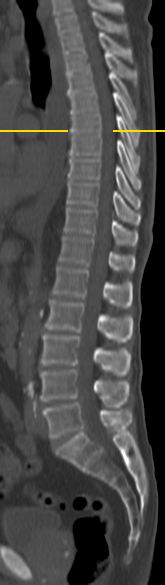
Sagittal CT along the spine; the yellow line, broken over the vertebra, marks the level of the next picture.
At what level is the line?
The line runs through the body of T7.
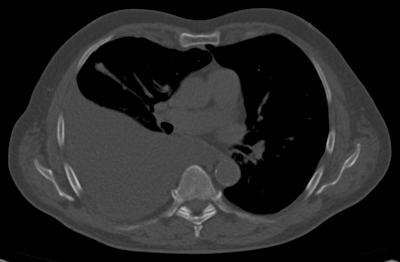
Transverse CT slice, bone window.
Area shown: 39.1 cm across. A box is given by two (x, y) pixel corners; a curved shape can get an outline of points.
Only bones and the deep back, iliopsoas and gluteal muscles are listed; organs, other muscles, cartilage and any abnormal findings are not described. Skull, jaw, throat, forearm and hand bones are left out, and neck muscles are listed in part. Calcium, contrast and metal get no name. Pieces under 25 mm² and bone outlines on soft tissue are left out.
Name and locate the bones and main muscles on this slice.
Structures:
Part of T6: (195, 225)-(200, 235)
T7 vertebra: (175, 165)-(214, 201) and (177, 210)-(216, 224)
Part of T8: (204, 205)-(214, 212)
Left 5th rib: (314, 61)-(330, 103)
Left 6th rib: (326, 130)-(334, 153)
Left 7th rib: (304, 167)-(322, 198)
Left 8th rib: (214, 192)-(228, 211) and (237, 213)-(250, 218)
Right 5th rib: (77, 36)-(111, 70)
Right 6th rib: (58, 116)-(63, 147)
Right 7th rib: (64, 164)-(82, 197)
Right 8th rib: (165, 200)-(177, 214)
Sternum: (180, 33)-(219, 46)
Left scapula: outline (357, 144) (359, 144) (360, 149) (355, 162) (342, 172) (334, 184) (326, 186) (320, 192) (317, 192) (321, 186) (336, 179) (343, 163) (354, 152)
Right scapula: (34, 161)-(72, 200)
Left deep back muscles: (204, 218)-(246, 238)
Right deep back muscles: (151, 219)-(191, 240)